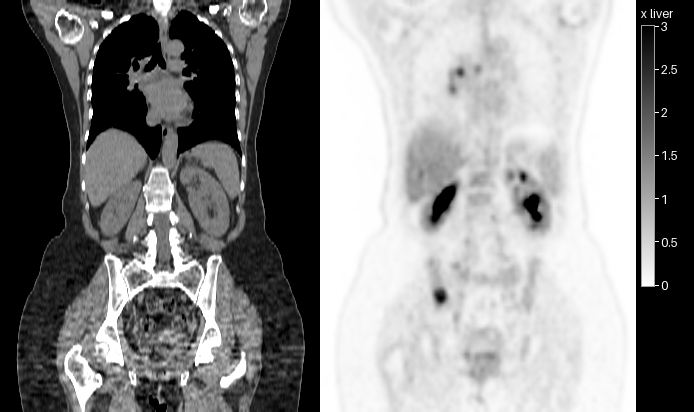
[18F]FDG PET/CT, coronal view; left: CT; right: PET, darker meaning more uptake.
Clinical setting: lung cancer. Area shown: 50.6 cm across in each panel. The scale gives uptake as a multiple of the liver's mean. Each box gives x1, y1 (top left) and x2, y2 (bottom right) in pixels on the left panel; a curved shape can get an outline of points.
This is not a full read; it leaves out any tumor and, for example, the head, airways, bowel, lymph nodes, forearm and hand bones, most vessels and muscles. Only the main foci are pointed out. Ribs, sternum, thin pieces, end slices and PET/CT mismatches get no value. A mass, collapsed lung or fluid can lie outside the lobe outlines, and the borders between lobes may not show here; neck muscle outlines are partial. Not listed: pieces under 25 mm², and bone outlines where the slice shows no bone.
The plane lies in the middle of the trunk.
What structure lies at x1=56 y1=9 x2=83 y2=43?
Right humerus, mean uptake 0.3 times the liver's.
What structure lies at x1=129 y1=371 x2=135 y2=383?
Right inferior pubic (ischiopubic) ramus and ischium.
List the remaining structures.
Right gluteus minimus: outline 98,321 100,321 100,324 97,333 94,334 91,342 84,342 92,328 94,328 95,325 98,324
Right gluteus maximus: outline 81,290 83,290 83,299 80,311 76,315 67,342 63,345 62,334 67,312; mean uptake 0.3 times the liver's
Inferior vena cava: x1=147 y1=115 x2=159 y2=127
Right clavicle: x1=103 y1=12 x2=111 y2=18
Left psoas: outline 176,194 179,197 179,202 182,203 183,208 187,212 191,230 185,224 186,218 184,215 180,214 178,211 175,202
Right lower lobe: x1=87 y1=94 x2=161 y2=155; mean uptake 0.4 times the liver's
Left gluteus medius: x1=217 y1=265 x2=237 y2=333; mean uptake 0.3 times the liver's
Left femur: outline 242,353 245,362 244,374 238,380 232,380 228,386 221,386 222,378 228,378 229,375 232,375 235,368 240,364 and x1=213 y1=346 x2=219 y2=355
Liver: x1=86 y1=128 x2=146 y2=208; here 1.1 times the whole liver's mean
Pulmonary artery: x1=132 y1=72 x2=154 y2=83 and x1=169 y1=59 x2=183 y2=71
Left ilium and acetabulum: x1=195 y1=256 x2=220 y2=364; mean uptake 0.6 times the liver's
Left kidney: x1=180 y1=165 x2=228 y2=236; mean uptake 1.5 times the liver's
Right ilium and acetabulum: x1=97 y1=256 x2=127 y2=364; mean uptake 0.6 times the liver's away from the focus
Right gluteus medius: outline 100,262 104,262 106,268 104,302 97,314 93,314 88,321 78,342 75,345 69,345 68,340 72,333 73,325 77,315 80,314 85,305 90,281 95,277; mean uptake 0.3 times the liver's
Left inferior pubic (ischiopubic) ramus and ischium: x1=180 y1=371 x2=187 y2=386
Right middle lobe: x1=92 y1=81 x2=138 y2=108; mean uptake 0.3 times the liver's
Left upper lobe: x1=169 y1=12 x2=234 y2=90; mean uptake 0.2 times the liver's
Right femur: x1=65 y1=346 x2=101 y2=411 and x1=95 y1=343 x2=108 y2=355; mean uptake 0.3 times the liver's
Right atrium: x1=149 y1=112 x2=154 y2=118
Right psoas: x1=127 y1=197 x2=143 y2=239; mean uptake 0.4 times the liver's
Vertebrae (parts of 7 levels): x1=153 y1=0 x2=171 y2=8 and x1=158 y1=9 x2=167 y2=15 and x1=146 y1=169 x2=172 y2=189 and x1=144 y1=190 x2=172 y2=211 and x1=147 y1=212 x2=152 y2=224 and x1=169 y1=212 x2=177 y2=224 and x1=169 y1=228 x2=184 y2=246 and x1=142 y1=231 x2=155 y2=246 and x1=187 y1=234 x2=190 y2=239 and x1=133 y1=237 x2=138 y2=242 and x1=133 y1=247 x2=155 y2=258 and x1=172 y1=247 x2=191 y2=261; mean uptake 0.9 times the liver's
Right kidney: x1=100 y1=181 x2=140 y2=236; over 3 x liver, where the scale ends
Right scapula: x1=90 y1=22 x2=97 y2=27
Left ribs: x1=199 y1=16 x2=207 y2=24 and x1=216 y1=31 x2=221 y2=36 and x1=228 y1=44 x2=232 y2=52 and x1=232 y1=59 x2=237 y2=68 and x1=235 y1=75 x2=239 y2=83 and x1=235 y1=91 x2=239 y2=102 and x1=235 y1=109 x2=238 y2=118 and x1=238 y1=131 x2=240 y2=139 and x1=242 y1=156 x2=245 y2=164 and x1=240 y1=181 x2=243 y2=189 and x1=237 y1=206 x2=239 y2=211
Spleen: x1=192 y1=144 x2=239 y2=199; mean uptake 0.7 times the liver's
Left scapula: x1=224 y1=6 x2=230 y2=15
Stomach: x1=185 y1=153 x2=192 y2=155
Left lower lobe: x1=177 y1=84 x2=240 y2=155; mean uptake 0.2 times the liver's
Sacrum: x1=122 y1=259 x2=204 y2=302; mean uptake 0.7 times the liver's
Right ribs: x1=120 y1=16 x2=129 y2=24 and x1=103 y1=31 x2=110 y2=36 and x1=94 y1=47 x2=98 y2=52 and x1=89 y1=59 x2=93 y2=68 and x1=88 y1=75 x2=91 y2=83 and x1=87 y1=91 x2=91 y2=99 and x1=89 y1=109 x2=91 y2=118 and x1=85 y1=131 x2=88 y2=139 and x1=82 y1=153 x2=84 y2=164 and x1=82 y1=181 x2=84 y2=189 and x1=86 y1=203 x2=88 y2=208
Left clavicle: x1=210 y1=6 x2=217 y2=15
Left humerus: x1=239 y1=0 x2=266 y2=24; mean uptake 0.3 times the liver's
Myocardium: x1=184 y1=115 x2=185 y2=121
Aorta: x1=162 y1=131 x2=178 y2=168 and x1=167 y1=41 x2=183 y2=55; mean uptake 0.7 times the liver's
Left atrium: x1=147 y1=78 x2=185 y2=118; mean uptake 0.7 times the liver's
Right upper lobe: x1=92 y1=16 x2=158 y2=93; mean uptake 0.2 times the liver's
Left gluteus maximus: x1=237 y1=290 x2=259 y2=361; mean uptake 0.3 times the liver's
Right adrenal gland: x1=140 y1=162 x2=146 y2=171
On PET there is increased uptake at x1=200 y1=172 x2=206 y2=180, x1=202 y1=194 x2=222 y2=221 and x1=213 y1=225 x2=215 y2=227, in or next to the left kidney (brightest of these: peak over 3 x liver, where the scale ends). On PET there is increased uptake at x1=109 y1=184 x2=135 y2=224, in or next to the right kidney (peak over 3 x liver, where the scale ends).
A focus of increased uptake lies in the right ilium, at x1=115 y1=290 x2=125 y2=302; peak over 3 x liver, where the scale ends. Focal uptake in the chest, right of the midline, next to the pulmonary artery, at x1=136 y1=69 x2=143 y2=74: peak uptake 2.3 times the liver's mean. Focal uptake in the chest, right of the midline, next to the right middle lobe and the pulmonary artery, at x1=130 y1=84 x2=135 y2=93: peak uptake 1.7 times the liver's mean.